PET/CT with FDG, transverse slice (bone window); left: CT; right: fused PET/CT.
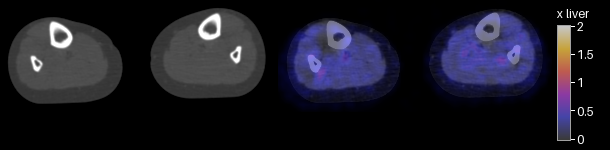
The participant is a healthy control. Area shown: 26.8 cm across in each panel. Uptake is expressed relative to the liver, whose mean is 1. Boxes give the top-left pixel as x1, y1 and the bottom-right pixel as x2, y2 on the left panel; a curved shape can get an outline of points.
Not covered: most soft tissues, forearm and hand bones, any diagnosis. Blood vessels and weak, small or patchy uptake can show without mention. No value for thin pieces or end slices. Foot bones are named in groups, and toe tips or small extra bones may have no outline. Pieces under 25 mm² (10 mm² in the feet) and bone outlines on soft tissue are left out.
Lower legs.
On this slice:
- Left fibula: x1=230 y1=45 x2=241 y2=63
- Right fibula: x1=30 y1=55 x2=42 y2=71
- Left tibia: x1=197 y1=13 x2=221 y2=41; mean uptake 0.1 times the liver's
- Right tibia: x1=48 y1=21 x2=72 y2=49; mean uptake 0.2 times the liver's